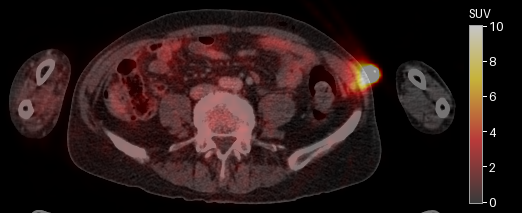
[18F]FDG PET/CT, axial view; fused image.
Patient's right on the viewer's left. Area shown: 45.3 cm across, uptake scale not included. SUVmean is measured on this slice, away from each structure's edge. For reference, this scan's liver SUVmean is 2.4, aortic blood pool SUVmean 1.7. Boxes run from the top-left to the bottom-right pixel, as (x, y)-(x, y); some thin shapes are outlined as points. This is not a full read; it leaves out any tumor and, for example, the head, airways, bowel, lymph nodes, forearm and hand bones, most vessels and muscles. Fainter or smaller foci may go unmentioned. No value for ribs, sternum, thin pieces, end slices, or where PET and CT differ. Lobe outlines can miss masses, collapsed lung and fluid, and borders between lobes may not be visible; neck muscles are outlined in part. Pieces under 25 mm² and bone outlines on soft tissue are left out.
Lower abdomen, at the iliac crests.
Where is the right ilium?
Outline (105, 129) (128, 143) (144, 149) (147, 159) (140, 162) (117, 148).
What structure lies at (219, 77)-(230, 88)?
Right common iliac artery.
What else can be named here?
Right deep back muscles: (156, 158)-(218, 189); SUVmean about 0.8
Left psoas: (260, 95)-(293, 131); SUVmean about 0.8
Left common iliac artery: (231, 78)-(242, 91)
Left ilium: outline (354, 110) (361, 112) (358, 123) (344, 139) (317, 152) (301, 168) (290, 168) (288, 158) (294, 152) (332, 135) (347, 122); SUVmean about 0.6
Right common iliac vein: (193, 86)-(205, 97)
Right psoas: (160, 95)-(190, 131); SUVmean about 1.1
Vertebra: (170, 93)-(282, 154) and (217, 152)-(229, 160); SUVmean about 1.7
Left deep back muscles: (231, 161)-(284, 191); SUVmean about 0.7
Inferior vena cava: (205, 86)-(213, 91)
Further areas of uptake in the abdomen or pelvis: (349, 60)-(381, 91); peak over SUV 10, where the scale ends.